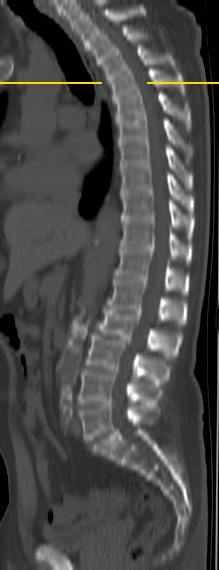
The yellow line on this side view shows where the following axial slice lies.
Level: T5.
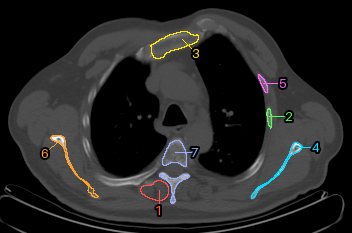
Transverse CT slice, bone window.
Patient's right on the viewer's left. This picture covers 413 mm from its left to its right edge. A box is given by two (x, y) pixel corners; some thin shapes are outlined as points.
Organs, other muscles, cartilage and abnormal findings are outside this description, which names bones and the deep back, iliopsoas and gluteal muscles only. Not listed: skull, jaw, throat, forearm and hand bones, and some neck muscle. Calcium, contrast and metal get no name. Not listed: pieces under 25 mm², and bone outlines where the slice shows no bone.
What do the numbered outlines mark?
1: right deep back muscles
2: left 4th rib
3: sternum
4: left scapula
5: left 3rd rib
6: right scapula
7: T5 vertebra
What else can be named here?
Part of T6: (145, 180)-(152, 184)
Left 5th rib: (237, 154)-(263, 182)
Right 2nd rib: (99, 57)-(119, 85)
Right 3rd rib: (88, 90)-(95, 103)
Right 4th rib: (83, 114)-(88, 127)
Right 5th rib: (83, 137)-(90, 156)
Right 6th rib: outline (158, 161) (160, 163) (158, 169) (138, 184) (109, 185) (97, 176) (118, 179) (122, 182) (122, 179) (149, 171)
Left deep back muscles: (178, 180)-(209, 200)